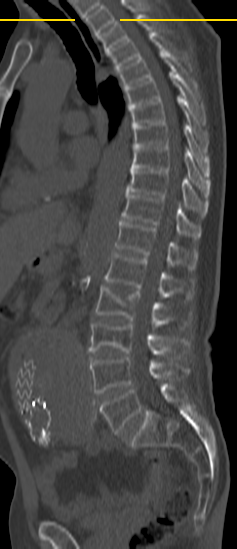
The yellow line on this side view shows where the following axial slice lies.
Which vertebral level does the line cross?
The line runs through the body of T2.
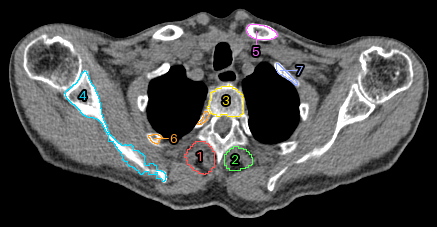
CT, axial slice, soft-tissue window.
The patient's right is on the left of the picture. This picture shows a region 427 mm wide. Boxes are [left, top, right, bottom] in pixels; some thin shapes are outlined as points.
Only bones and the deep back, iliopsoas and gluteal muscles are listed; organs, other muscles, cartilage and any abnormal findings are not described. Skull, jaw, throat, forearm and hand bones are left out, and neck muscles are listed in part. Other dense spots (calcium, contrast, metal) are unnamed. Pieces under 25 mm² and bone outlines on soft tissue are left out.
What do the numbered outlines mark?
1: right deep back muscles
2: left deep back muscles
3: T2 vertebra
4: right scapula
5: left clavicle
6: right 3rd rib
7: left 1st rib
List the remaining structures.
Part of T3: [198, 118, 246, 159]
Left 2nd rib: [299, 104, 307, 118]
Left 3rd rib: [279, 141, 295, 152] and [240, 116, 251, 134]
Right 1st rib: [149, 63, 168, 77]
Right 2nd rib: [138, 96, 148, 110]
Right clavicle: [153, 26, 183, 39]
Left humerus: [358, 47, 412, 103]
Right humerus: [24, 35, 81, 91]
Left scapula: outline 353,84 357,84 363,95 375,104 373,109 360,121 343,126 322,154 314,158 310,156 285,170 270,189 270,178 287,162 301,158 330,140 340,107